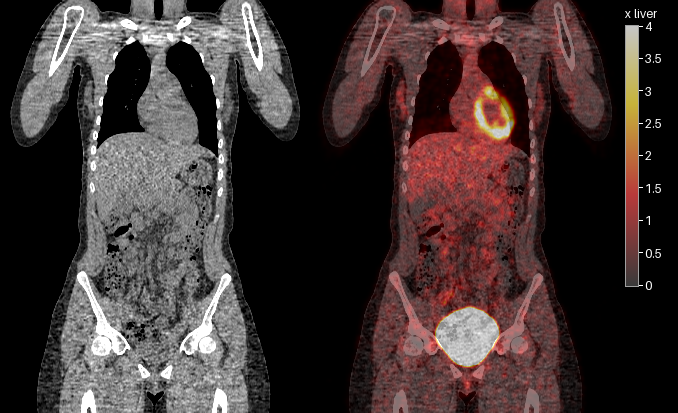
18F-FDG PET/CT, coronal reformat; CT on the left, PET fused with CT on the right.
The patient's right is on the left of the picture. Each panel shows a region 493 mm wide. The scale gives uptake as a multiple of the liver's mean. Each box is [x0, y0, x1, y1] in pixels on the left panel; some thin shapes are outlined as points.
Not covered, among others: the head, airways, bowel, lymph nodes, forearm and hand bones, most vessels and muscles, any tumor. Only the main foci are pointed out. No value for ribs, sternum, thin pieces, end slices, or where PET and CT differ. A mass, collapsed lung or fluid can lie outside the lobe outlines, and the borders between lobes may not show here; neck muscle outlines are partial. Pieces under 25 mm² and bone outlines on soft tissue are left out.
The plane lies in the front part of the trunk.
Anatomy and uptake:
- Urinary bladder: [137, 341, 177, 362]; peak above 4 times the liver's mean, the top of the scale
- Gallbladder: [114, 192, 131, 214]; mean uptake 0.7 times the liver's
- Liver: [95, 135, 206, 220]; mean uptake on this slice 1.0 times the whole liver's mean
- Left lower lobe: [200, 132, 217, 154]
- Right lower lobe: [97, 122, 143, 145]; mean uptake 0.5 times the liver's
- Right middle lobe: [100, 88, 143, 123]; mean uptake 0.2 times the liver's
- Left upper lobe: [167, 44, 216, 140]; mean uptake 0.4 times the liver's
- Right upper lobe: [108, 44, 149, 88]; mean uptake 0.2 times the liver's
- Pancreas: [136, 180, 183, 207]; mean uptake 0.8 times the liver's
- Stomach: [181, 158, 211, 186]; mean uptake 0.5 times the liver's
- Left thyroid lobe: [161, 0, 168, 22]
- Right thyroid lobe: [147, 0, 155, 21]
- Myocardium: outline 172,97 179,97 184,100 195,111 197,132 195,140 191,143 174,143 166,137 161,125 161,105 165,105 167,123 174,137 180,141 185,141 194,134 194,119 191,111 185,104 171,103; mean uptake 1.9 times the liver's
- Right atrium: [136, 88, 158, 123]; mean uptake 0.8 times the liver's
- Left ventricle: [164, 100, 193, 140]; mean uptake 2.3 times the liver's
- Right ventricle: outline 159,104 160,125 162,126 166,138 150,129 150,126 157,118; mean uptake 1.2 times the liver's
- Aorta: [150, 57, 168, 100]; mean uptake 0.8 times the liver's
- Left iliac artery: [180, 302, 182, 309]
- Right iliac artery: [122, 287, 132, 307]
- Left external iliac vein: [180, 312, 187, 326]
- Right iliac vein: [122, 308, 127, 321]
- Pulmonary artery: [166, 72, 179, 91]; mean uptake 1.3 times the liver's
- Left gluteus medius: [221, 286, 242, 343]; mean uptake 0.4 times the liver's
- Right gluteus medius: [61, 284, 81, 353]; mean uptake 0.4 times the liver's
- Left gluteus minimus: [214, 296, 230, 343]; mean uptake 0.4 times the liver's
- Right gluteus minimus: [82, 290, 93, 334]; mean uptake 0.4 times the liver's
- Left iliopsoas: [182, 281, 218, 327] and [208, 363, 216, 377]; mean uptake 0.4 times the liver's
- Right iliopsoas: [91, 284, 122, 327] and [93, 365, 99, 378]; mean uptake 0.4 times the liver's
- Left hip bone around the acetabulum: outline 225,272 230,279 220,291 213,312 210,315 210,327 212,329 209,333 204,333 198,338 193,352 186,353 184,350 180,350 187,335 203,320 208,305 213,301; mean uptake 0.8 times the liver's
- Left pubic bone: [161, 365, 171, 378]
- Right ilium and acetabulum: outline 80,271 85,272 88,285 105,320 112,328 118,331 128,347 125,352 115,353 112,349 112,341 110,343 106,337 98,336 96,315 88,294 77,277; mean uptake 0.8 times the liver's
- Right pubic bone: [138, 365, 148, 377]
- Left clavicle: [176, 16, 190, 28] and [167, 32, 173, 40]
- Right clavicle: [121, 19, 136, 30] and [141, 34, 146, 40]
- Left femur: [211, 387, 226, 412] and [199, 335, 215, 353]; mean uptake 0.3 times the liver's
- Right femur: [91, 335, 110, 355] and [81, 388, 95, 412]; mean uptake 0.4 times the liver's
- Left humerus: [241, 1, 262, 71]; mean uptake 0.3 times the liver's
- Right humerus: outline 70,6 81,7 81,20 63,58 52,74 49,75 49,67 64,22 64,13 67,7; mean uptake 0.4 times the liver's
- Right ribs: [126, 37, 132, 43] and [112, 53, 116, 59] and [104, 75, 107, 82] and [98, 97, 101, 104] and [96, 116, 99, 123] and [93, 130, 97, 138] and [91, 145, 95, 153] and [90, 161, 94, 169] and [90, 182, 93, 189]
- Left ribs: [183, 35, 190, 41] and [200, 53, 203, 61] and [211, 75, 213, 82] and [216, 98, 218, 106] and [217, 120, 220, 128] and [218, 139, 222, 147] and [219, 154, 223, 162] and [218, 168, 222, 178] and [218, 187, 222, 195]
Increased uptake in or close to the urinary bladder lies at [123, 306, 187, 367]; peak above 4 times the liver's mean, the top of the scale. The bladder's area of uptake on PET is larger than its outline on the CT.